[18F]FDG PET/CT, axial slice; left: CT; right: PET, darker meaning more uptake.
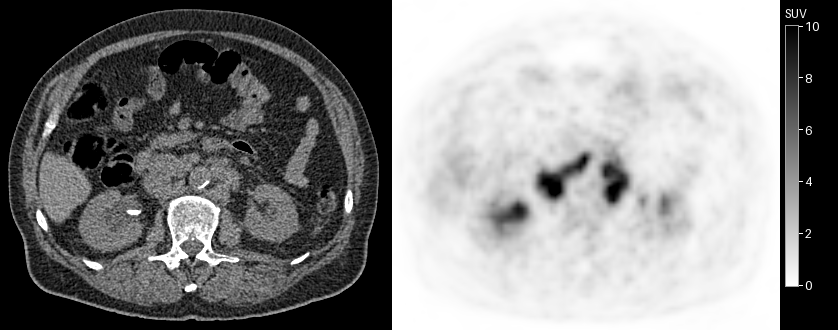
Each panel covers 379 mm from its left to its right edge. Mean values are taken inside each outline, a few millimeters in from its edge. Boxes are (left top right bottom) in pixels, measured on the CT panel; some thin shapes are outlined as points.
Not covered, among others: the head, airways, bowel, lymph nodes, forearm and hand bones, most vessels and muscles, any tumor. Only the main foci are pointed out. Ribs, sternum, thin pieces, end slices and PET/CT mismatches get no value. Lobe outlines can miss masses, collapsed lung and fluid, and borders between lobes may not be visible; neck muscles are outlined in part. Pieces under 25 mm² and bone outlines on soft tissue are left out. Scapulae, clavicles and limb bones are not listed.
Abdominal level.
| Structure | Location | Uptake |
|---|---|---|
| left kidney | (245 184 298 240) | SUVmean about 2.6 |
| right kidney | (79 190 141 251) | SUVmean about 3.5 |
| liver | (39 152 90 223) | SUVmean about 2.0 |
| pancreas | (151 132 190 147) | SUVmean about 1.5 |
| aorta | (189 165 210 187) | - |
| inferior vena cava | (151 155 173 195) | no mean, as the focus overlaps it |
| left deep back muscles | (200 262 279 301) | SUVmean about 0.7 |
| right deep back muscles | (103 264 184 301) | SUVmean about 0.8 |
| left psoas | (220 213 238 246) | SUVmean about 1.1 |
| right psoas | (148 215 162 243) | SUVmean about 1.0 |
| vertebrae (parts of two levels) | (149 197 237 268) and (186 284 194 289) | SUVmean about 1.9 |
| right ribs | (43 121 55 134) and (37 210 45 229) and (85 261 101 268) | - |
| left ribs | (345 190 352 211) and (291 252 309 263) | - |
Increased uptake in or close to the left kidney lies at (248 198 252 205) and (267 195 278 214); brightest of these: peak SUV 6.0 in this picture. Increased uptake in or close to the right kidney lies at (95 199 137 235); peak SUV 9.1 in this picture.
Focal uptake at the edge of the inferior vena cava, at (143 151 199 201): peak over SUV 10, where the scale ends.
Further areas of uptake in the abdomen or pelvis: (208 152 237 206); peak over SUV 10, where the scale ends.